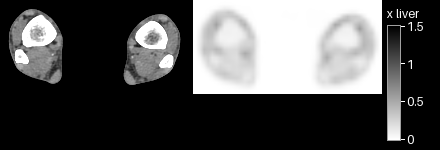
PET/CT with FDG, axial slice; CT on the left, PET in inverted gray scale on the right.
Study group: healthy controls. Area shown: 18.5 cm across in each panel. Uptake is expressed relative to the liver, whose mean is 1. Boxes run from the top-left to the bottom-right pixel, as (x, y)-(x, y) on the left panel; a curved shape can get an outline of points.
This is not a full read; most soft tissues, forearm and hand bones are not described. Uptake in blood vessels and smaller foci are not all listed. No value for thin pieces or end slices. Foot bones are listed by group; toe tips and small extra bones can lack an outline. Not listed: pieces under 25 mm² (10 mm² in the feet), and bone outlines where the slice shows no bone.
The slice passes through the lower legs.
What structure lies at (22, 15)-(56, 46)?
Right tibia, mean uptake 0.1 times the liver's.
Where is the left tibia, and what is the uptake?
At (135, 21)-(167, 49); mean uptake 0.1 times the liver's.
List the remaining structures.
Left fibula: (160, 54)-(173, 67)
Right fibula: (15, 49)-(28, 63)